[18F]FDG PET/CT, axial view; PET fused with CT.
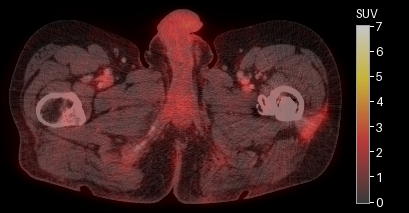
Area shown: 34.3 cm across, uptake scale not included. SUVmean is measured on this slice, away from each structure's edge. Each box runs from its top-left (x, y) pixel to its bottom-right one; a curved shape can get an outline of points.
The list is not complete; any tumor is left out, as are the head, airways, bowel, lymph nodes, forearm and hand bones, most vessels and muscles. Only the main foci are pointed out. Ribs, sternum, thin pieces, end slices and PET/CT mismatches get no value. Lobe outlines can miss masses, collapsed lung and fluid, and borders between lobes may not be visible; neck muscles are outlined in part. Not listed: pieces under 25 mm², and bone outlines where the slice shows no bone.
Upper thighs.
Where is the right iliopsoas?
At (77, 85) to (89, 98).
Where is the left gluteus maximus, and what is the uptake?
At (207, 141) to (299, 189); SUVmean about 0.8.
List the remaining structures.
Right femur: (35, 92) to (85, 127); SUVmean about 0.9
Left femur: (258, 85) to (304, 122); SUVmean about 0.9
Right gluteus maximus: (37, 134) to (139, 187); SUVmean about 0.8